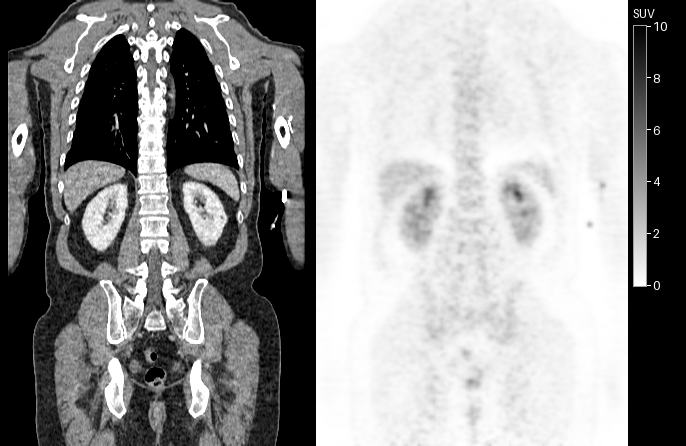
18F-FDG PET/CT, coronal reformat; left: CT; right: PET, darker meaning more uptake.
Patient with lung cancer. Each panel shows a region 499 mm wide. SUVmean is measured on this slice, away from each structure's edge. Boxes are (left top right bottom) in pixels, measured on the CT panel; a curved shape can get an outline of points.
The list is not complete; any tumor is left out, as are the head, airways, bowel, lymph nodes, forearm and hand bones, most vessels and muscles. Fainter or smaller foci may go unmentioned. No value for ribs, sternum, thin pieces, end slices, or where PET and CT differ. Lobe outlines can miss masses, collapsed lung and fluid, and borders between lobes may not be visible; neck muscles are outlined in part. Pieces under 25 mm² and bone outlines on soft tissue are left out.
The plane lies in the back part of the trunk.
Anatomy and uptake:
Left kidney: (182 182 226 246); SUVmean 2.8
Right kidney: (82 184 128 250); SUVmean 2.9
Liver: (63 159 125 213); SUVmean 1.8
Left lower lobe: (167 43 237 173); SUVmean 0.5
Right lower lobe: (65 62 137 173); SUVmean 0.5
Left upper lobe: (173 28 206 57)
Right upper lobe: (83 34 132 93); SUVmean 0.7
Spleen: (183 163 239 200); SUVmean 1.2
Aorta: (169 81 175 106)
Left deep back muscles: (154 6 171 35); SUVmean 0.6
Right deep back muscles: (127 7 148 35); SUVmean 0.6
Left gluteus maximus: (221 322 257 445); SUVmean 0.4
Right gluteus maximus: (56 324 89 445); SUVmean 0.5
Left gluteus medius: (202 287 231 355); SUVmean 0.6
Right gluteus medius: (77 285 105 344); SUVmean 0.6
Left psoas: (169 206 187 267); SUVmean 1.0
Right psoas: (119 206 138 267); SUVmean 1.1
Left ilium: (185 279 207 344); SUVmean 1.6
Left hip bone: (188 358 208 417); SUVmean 0.9
Right hip bone: (104 356 126 417); SUVmean 1.1
Right ilium: (99 279 123 344); SUVmean 1.6
Sacrum: (122 296 142 338) and (166 298 187 336) and (144 311 164 329); SUVmean 1.5
Left humerus: (274 116 288 147); SUVmean 0.4
Right humerus: (12 124 26 156); SUVmean 0.5
Left scapula: outline 217,15 227,17 227,20 220,21 216,27 218,33 226,41 229,53 238,62 236,68 230,68 228,49 210,24 203,20 196,20 213,19; SUVmean 0.8
Right scapula: outline 78,15 86,15 87,17 103,17 104,15 104,18 103,20 93,21 87,33 78,41 72,68 70,72 66,72 65,62 73,55 76,43 87,27 84,21 77,18; SUVmean 0.8
Vertebrae (parts of 17 levels): (147 6 153 10) and (149 19 153 27) and (165 22 168 31) and (132 24 137 31) and (145 30 156 40) and (136 37 165 51) and (141 51 147 61) and (155 51 160 63) and (141 69 146 83) and (155 71 160 85) and (141 88 162 102) and (140 105 162 119) and (139 122 162 138) and (139 139 162 153) and (138 156 164 171) and (138 174 167 192) and (139 195 168 213) and (140 212 168 235) and (141 240 167 252) and (129 262 146 276) and (162 262 174 274) and (126 279 145 295) and (163 279 182 297); SUVmean 1.7
Right ribs: (115 24 128 33) and (93 36 111 51) and (128 37 134 44) and (133 51 139 59) and (80 66 89 76) and (137 66 141 76) and (76 82 82 93) and (138 82 142 93) and (71 97 78 110) and (138 101 140 108) and (69 114 75 125) and (138 118 139 123) and (66 131 71 141) and (60 154 64 164) and (58 182 62 192) and (65 216 68 224)
Left ribs: (171 22 179 29) and (167 37 172 44) and (202 39 211 53) and (163 51 168 61) and (216 66 222 78) and (160 67 165 78) and (221 82 228 95) and (160 82 165 93) and (226 99 231 110) and (162 101 165 108) and (229 116 235 125) and (232 133 238 143) and (237 154 242 168) and (241 182 246 192) and (238 212 242 222)
On PET there is increased uptake at (190 184 206 201) and (205 212 210 215), in or next to the left kidney (brightest of these: peak SUV 7.3 in this picture). On PET there is increased uptake at (99 223 100 226), (101 214 106 218) and (107 187 118 207), in or next to the right kidney (highest among them: peak SUV 5.8 in this picture).